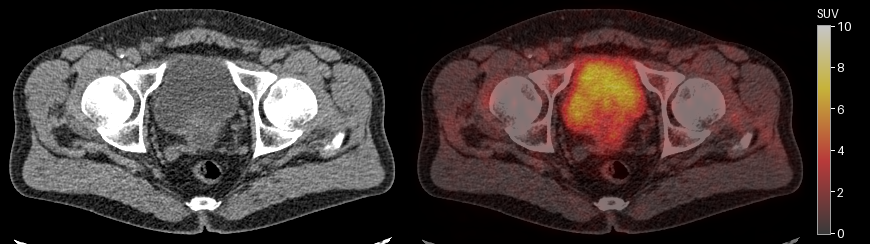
18F-FDG PET/CT, axial slice; left: CT; right: fused PET/CT.
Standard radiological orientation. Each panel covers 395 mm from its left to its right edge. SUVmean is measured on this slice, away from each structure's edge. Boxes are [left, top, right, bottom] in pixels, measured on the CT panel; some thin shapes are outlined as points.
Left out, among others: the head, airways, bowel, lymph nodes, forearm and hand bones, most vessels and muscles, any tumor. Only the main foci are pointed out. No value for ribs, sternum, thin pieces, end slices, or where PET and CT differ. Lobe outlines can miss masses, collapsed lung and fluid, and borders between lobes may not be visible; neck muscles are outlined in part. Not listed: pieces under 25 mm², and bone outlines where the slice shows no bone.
Pelvic level.
On this slice:
- Urinary bladder: [156, 56, 236, 127]; peak SUV 7.5 in this picture
- Left external iliac or femoral artery: [274, 48, 285, 58]
- Right external iliac or femoral artery: [117, 49, 125, 58]
- Left external iliac or femoral vein: [260, 49, 274, 64]
- Right external iliac or femoral vein: [126, 49, 140, 62]
- Left gluteus maximus: outline 363,146 373,151 379,169 371,181 306,191 234,218 224,211 230,197 261,177 292,166 339,159; SUVmean about 0.6
- Right gluteus maximus: [27, 154, 180, 219]; SUVmean about 0.5
- Right gluteus medius: [27, 95, 72, 153]; SUVmean about 1.1
- Left gluteus minimus: [337, 92, 340, 101]
- Right gluteus minimus: outline 58,102 62,114 75,125 88,131 92,135 91,139 78,138 64,127 57,111
- Left iliopsoas: [281, 51, 319, 74]; SUVmean about 1.0
- Right iliopsoas: [78, 51, 120, 70]; SUVmean about 0.9
- Left hip bone around the acetabulum: outline 224,60 249,71 276,75 271,83 273,87 270,84 260,95 260,104 263,105 265,100 266,110 275,122 300,131 291,144 254,158 257,145 254,103 230,78; SUVmean about 1.2
- Right hip bone around the acetabulum: [98, 62, 166, 151]; SUVmean about 1.1
- Coccyx or lowest sacrum: [189, 197, 217, 210]; SUVmean about 0.5
- Left femur: [263, 77, 317, 130] and [324, 132, 343, 150]; SUVmean about 0.6
- Right femur: [81, 76, 133, 127]; SUVmean about 0.7